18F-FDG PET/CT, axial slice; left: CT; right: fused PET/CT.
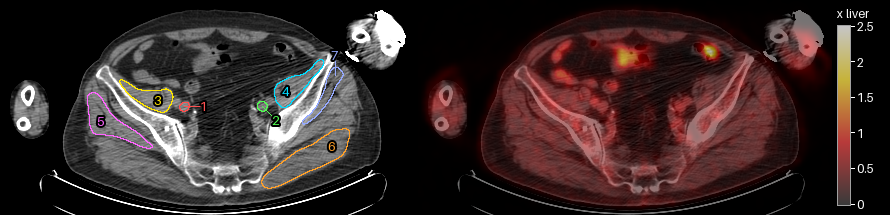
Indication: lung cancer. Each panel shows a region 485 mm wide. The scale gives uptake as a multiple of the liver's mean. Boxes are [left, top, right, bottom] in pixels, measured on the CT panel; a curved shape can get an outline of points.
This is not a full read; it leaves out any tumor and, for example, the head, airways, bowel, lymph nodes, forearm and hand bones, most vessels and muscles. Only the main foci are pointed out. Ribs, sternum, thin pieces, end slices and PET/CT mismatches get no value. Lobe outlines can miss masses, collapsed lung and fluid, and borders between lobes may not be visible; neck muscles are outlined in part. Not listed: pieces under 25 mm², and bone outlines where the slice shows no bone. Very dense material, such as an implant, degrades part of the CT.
Pelvis.
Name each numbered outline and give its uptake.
1: right iliac vein
2: left iliac vein
3: right iliopsoas, mean uptake 0.5 times the liver's
4: left iliopsoas, mean uptake 0.3 times the liver's
5: right gluteus medius, mean uptake 0.4 times the liver's
6: left gluteus maximus, mean uptake 0.3 times the liver's
7: left gluteus minimus, mean uptake 0.3 times the liver's
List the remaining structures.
Left iliac artery: [265, 97, 273, 104]
Right iliac artery: [173, 98, 179, 105]
Right gluteus maximus: [94, 138, 192, 193]; mean uptake 0.4 times the liver's
Left gluteus medius: outline 345,76 351,79 355,93 356,104 351,121 296,142 303,130 337,95; mean uptake 0.4 times the liver's
Right gluteus minimus: outline 99,83 146,128 145,131 129,123 112,109 99,91
Left hip bone: outline 329,54 335,60 327,73 315,106 299,123 293,135 280,146 278,153 271,154 268,142 270,125 304,93; mean uptake 0.5 times the liver's
Right hip bone: outline 104,66 136,102 150,111 175,120 174,125 183,150 181,162 174,163 149,127 130,115 110,88 96,77; mean uptake 0.6 times the liver's
Sacrum: outline 184,144 191,159 202,165 198,172 205,178 214,174 213,167 223,173 246,175 258,165 257,161 263,156 266,158 266,165 257,182 244,181 238,191 231,189 214,192 209,183 196,185 191,182 184,167 and [177, 122, 184, 141]; mean uptake 0.3 times the liver's